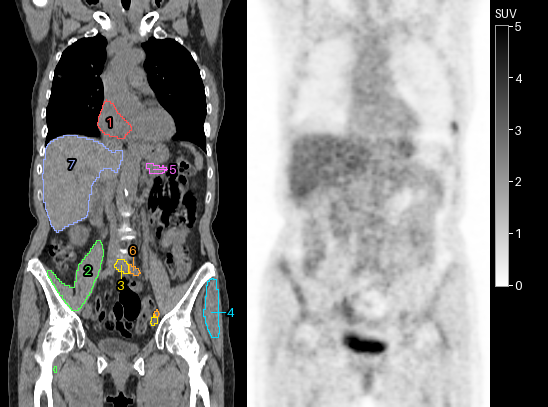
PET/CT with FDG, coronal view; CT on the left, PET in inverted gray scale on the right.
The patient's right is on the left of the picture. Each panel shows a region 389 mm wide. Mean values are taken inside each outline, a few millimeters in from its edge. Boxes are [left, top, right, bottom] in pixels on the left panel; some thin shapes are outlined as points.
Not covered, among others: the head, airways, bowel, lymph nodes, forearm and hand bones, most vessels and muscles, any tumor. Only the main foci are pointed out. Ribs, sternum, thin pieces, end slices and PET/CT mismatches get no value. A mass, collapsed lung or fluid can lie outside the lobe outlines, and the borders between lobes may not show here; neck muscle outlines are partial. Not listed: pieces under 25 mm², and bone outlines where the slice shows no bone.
The plane lies in the middle of the trunk.
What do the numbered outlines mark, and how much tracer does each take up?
1: right atrium, SUVmean about 1.5
2: right iliopsoas, SUVmean about 1.0
3: left iliac or femoral vein, SUVmean about 1.8
4: left gluteus medius, SUVmean about 0.8
5: pancreas, SUVmean about 1.9
6: left iliac or femoral artery
7: liver, SUVmean about 2.3
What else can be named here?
Left adrenal gland: [143, 171, 146, 179]
Urinary bladder: [98, 338, 138, 355]; peak over SUV 5, where the scale ends
Right kidney: [68, 225, 88, 245]
Left lower lobe: [172, 101, 205, 149]; SUVmean about 0.3
Right lower lobe: [45, 114, 98, 143]; SUVmean about 0.8
Right middle lobe: [45, 84, 102, 123]; SUVmean about 0.4
Left upper lobe: [142, 38, 204, 121]; SUVmean about 0.5
Right upper lobe: [52, 34, 105, 87]; SUVmean about 0.5
Spleen: outline 184,144 193,146 196,151 199,152 199,155 202,158 202,166 200,170 198,170 195,166 192,152
Stomach: [141, 144, 169, 164]; SUVmean about 2.1
Left thyroid lobe: [126, 0, 136, 22]
Right thyroid lobe: [117, 0, 125, 22]
Myocardium: outline 146,103 157,103 171,114 176,128 174,134 168,140 149,142 137,136 133,124 143,135 154,139 164,137 170,132 169,118 158,110 146,108; SUVmean about 1.5
Left ventricle: [132, 107, 169, 138]; SUVmean about 1.7
Right ventricle: [126, 131, 135, 138]
Aorta: [109, 49, 144, 112] and [123, 152, 138, 202]; SUVmean about 1.9
Right iliac artery: [100, 268, 111, 278]
Right external iliac artery: [86, 302, 91, 307]
Right common iliac vein: [106, 255, 115, 267]; SUVmean about 1.8
Right external iliac vein: [82, 308, 89, 318]
Inferior vena cava: [100, 169, 115, 200] and [103, 135, 122, 151] and [109, 210, 114, 230] and [111, 234, 117, 245]; SUVmean about 1.9
Pulmonary artery: [126, 68, 144, 87]; SUVmean about 1.7
Right gluteus medius: [17, 276, 35, 340]; SUVmean about 0.9
Left gluteus minimus: [193, 287, 207, 340]; SUVmean about 0.9
Right gluteus minimus: outline 35,279 42,285 47,308 44,322 31,340 31,334 39,314 39,300; SUVmean about 0.8
Left iliopsoas: outline 147,248 157,257 172,289 193,276 187,290 166,312 161,312 153,293 146,256; SUVmean about 0.8
Left ilium and acetabulum: outline 205,263 211,263 213,275 206,278 197,289 189,309 189,325 187,327 176,327 168,335 165,333 162,339 162,348 158,348 155,344 155,334 160,321 165,313 171,311 180,301 200,266; SUVmean about 1.4
Left inferior pubic (ischiopubic) ramus: [134, 358, 143, 374]
Right ilium and acetabulum: outline 32,257 36,257 42,264 59,297 77,315 84,338 84,342 79,348 75,333 62,327 50,327 50,308 43,285 31,270 27,269 29,259; SUVmean about 1.7
Right inferior pubic (ischiopubic) ramus: [97, 356, 105, 372]
Left clavicle: [140, 11, 157, 35]; SUVmean about 1.0
Right clavicle: [93, 11, 110, 29]; SUVmean about 0.9
Left femur: [165, 326, 208, 406]; SUVmean about 0.9
Right femur: [34, 324, 73, 406]; SUVmean about 0.9
Right humerus: [33, 0, 46, 7]
Vertebrae (parts of two levels): [121, 212, 129, 217] and [118, 223, 130, 230] and [121, 236, 134, 239] and [121, 249, 125, 252]
Right ribs: [85, 28, 96, 37] and [68, 39, 75, 44] and [56, 53, 61, 61] and [49, 71, 53, 80] and [46, 90, 49, 98] and [42, 109, 44, 117] and [42, 126, 46, 136] and [40, 146, 44, 155] and [37, 163, 41, 172] and [38, 189, 42, 198]
Left ribs: [154, 28, 166, 38] and [175, 38, 182, 44] and [191, 53, 196, 61] and [200, 69, 204, 78] and [205, 86, 208, 95] and [206, 103, 210, 113] and [203, 124, 209, 136] and [206, 144, 210, 155] and [208, 167, 211, 177] and [206, 191, 210, 202]